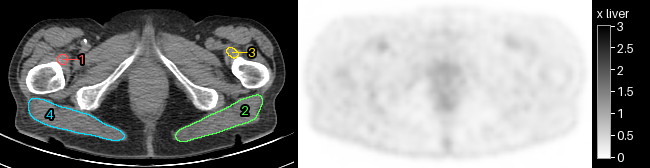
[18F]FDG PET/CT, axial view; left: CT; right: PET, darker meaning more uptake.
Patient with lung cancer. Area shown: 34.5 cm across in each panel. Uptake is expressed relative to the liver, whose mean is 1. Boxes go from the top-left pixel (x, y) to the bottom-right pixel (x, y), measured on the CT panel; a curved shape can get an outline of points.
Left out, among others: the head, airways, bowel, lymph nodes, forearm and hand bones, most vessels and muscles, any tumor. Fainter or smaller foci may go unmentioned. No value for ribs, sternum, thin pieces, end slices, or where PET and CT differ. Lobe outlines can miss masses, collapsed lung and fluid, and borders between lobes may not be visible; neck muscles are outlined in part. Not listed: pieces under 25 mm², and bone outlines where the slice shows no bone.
Pelvic level.
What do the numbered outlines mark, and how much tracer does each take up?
1: right iliopsoas
2: left gluteus maximus, mean uptake 0.3 times the liver's
3: left iliopsoas
4: right gluteus maximus, mean uptake 0.3 times the liver's
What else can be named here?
Left inferior pubic (ischiopubic) ramus and ischium: outline (156, 48) (191, 83) (216, 92) (217, 100) (212, 108) (201, 109) (194, 104) (175, 75) (158, 57); mean uptake 0.3 times the liver's
Right inferior pubic (ischiopubic) ramus and ischium: outline (137, 50) (131, 62) (102, 92) (97, 106) (93, 109) (82, 109) (77, 100) (78, 91) (104, 81); mean uptake 0.3 times the liver's
Left femur: (231, 57) to (269, 88); mean uptake 0.3 times the liver's
Right femur: (25, 62) to (64, 93); mean uptake 0.5 times the liver's